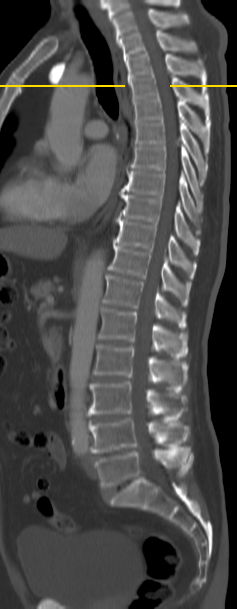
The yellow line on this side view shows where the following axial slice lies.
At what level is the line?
Level: T4.
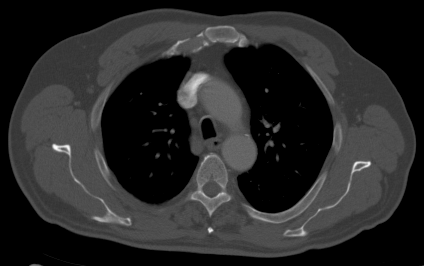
Transverse CT slice, bone window.
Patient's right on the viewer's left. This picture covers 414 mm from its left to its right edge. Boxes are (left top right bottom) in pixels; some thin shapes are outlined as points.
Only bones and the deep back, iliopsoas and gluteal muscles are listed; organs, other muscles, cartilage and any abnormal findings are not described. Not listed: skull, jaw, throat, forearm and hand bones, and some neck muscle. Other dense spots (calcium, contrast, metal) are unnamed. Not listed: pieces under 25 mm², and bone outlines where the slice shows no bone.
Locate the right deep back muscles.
At (172 204 205 228).
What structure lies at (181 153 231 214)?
T4 vertebra.
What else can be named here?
Left scapula: outline 361,160 368,161 369,166 352,175 348,191 338,203 319,211 306,223 306,234 283,234 285,230 299,227 319,208 333,204 347,187 353,163
Right 3rd rib: (91 89 108 129)
Left deep back muscles: (215 206 247 229)
Left 3rd rib: (306 66 333 103)
Right 4th rib: (95 150 114 189)
Left 5th rib: outline 323,173 324,182 307,208 284,222 258,219 244,207 263,213 291,209 308,194
Left 4th rib: (332 124 341 152)
Right scapula: outline 53,144 68,144 70,146 71,168 75,177 90,193 102,199 118,215 130,218 130,224 100,221 92,217 101,215 105,211 103,204 74,180 69,167 69,157 63,152 55,151 52,148
Sternum: (194 26 242 51)